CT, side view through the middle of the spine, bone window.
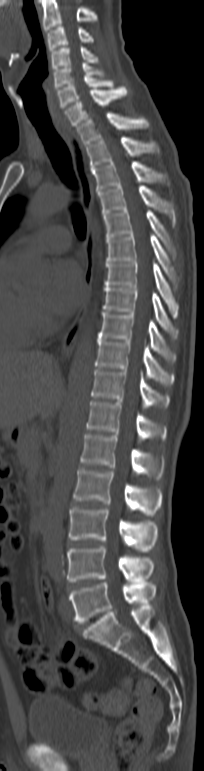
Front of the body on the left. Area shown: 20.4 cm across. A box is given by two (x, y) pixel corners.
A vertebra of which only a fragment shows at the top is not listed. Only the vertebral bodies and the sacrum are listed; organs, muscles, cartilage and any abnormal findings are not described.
The vertebral bodies shown are:
- C2: (42, 0)-(60, 29) (cut by the top edge)
- C3: (48, 29)-(64, 47)
- C4: (52, 49)-(69, 65)
- C5: (54, 69)-(69, 85)
- C6: (59, 86)-(77, 103)
- C7: (66, 105)-(86, 123)
- T1: (78, 122)-(99, 142)
- T2: (87, 143)-(110, 164)
- T3: (93, 165)-(119, 187)
- T4: (101, 189)-(125, 212)
- T5: (104, 213)-(131, 236)
- T6: (107, 237)-(136, 260)
- T7: (107, 264)-(137, 286)
- T8: (104, 288)-(136, 311)
- T9: (101, 315)-(133, 338)
- T10: (98, 342)-(130, 367)
- T11: (93, 372)-(125, 398)
- T12: (87, 402)-(120, 430)
- L1: (81, 435)-(116, 464)
- L2: (74, 471)-(110, 500)
- L3: (69, 507)-(106, 539)
- L4: (67, 549)-(104, 580)
- L5: (71, 585)-(108, 620)
- Sacrum and coccyx: (82, 609)-(181, 761)